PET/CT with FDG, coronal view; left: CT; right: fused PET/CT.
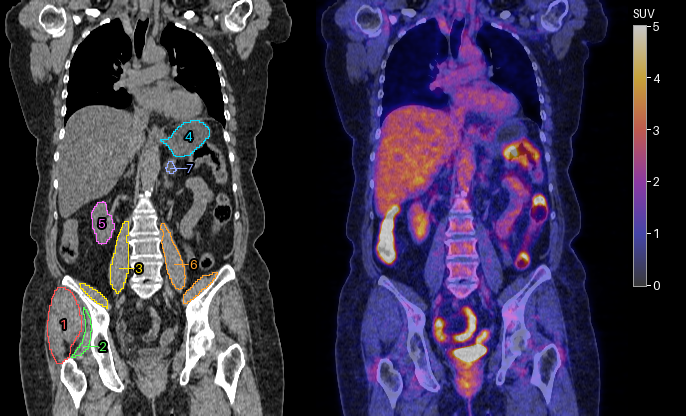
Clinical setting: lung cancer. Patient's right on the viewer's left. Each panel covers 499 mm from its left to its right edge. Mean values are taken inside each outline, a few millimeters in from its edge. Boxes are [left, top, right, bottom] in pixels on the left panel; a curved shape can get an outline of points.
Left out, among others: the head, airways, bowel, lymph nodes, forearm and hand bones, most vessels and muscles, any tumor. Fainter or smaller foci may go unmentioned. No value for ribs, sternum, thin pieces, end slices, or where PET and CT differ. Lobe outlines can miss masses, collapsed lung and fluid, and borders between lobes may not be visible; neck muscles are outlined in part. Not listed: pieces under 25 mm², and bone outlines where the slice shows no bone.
The plane lies in the middle of the trunk.
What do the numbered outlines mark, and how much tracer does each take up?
1: right gluteus medius, SUVmean 0.9
2: right gluteus minimus, SUVmean 1.1
3: right psoas and iliacus, SUVmean 1.1
4: stomach, SUVmean 1.1; in or next to it: peak above SUV 5, the top of the scale
5: right kidney, SUVmean 2.7
6: left iliopsoas, SUVmean 1.0
7: pancreas, SUVmean 1.2
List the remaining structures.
Left adrenal gland: [163, 172, 172, 188]
Right adrenal gland: [124, 165, 133, 177]
Urinary bladder: [138, 349, 169, 357]; peak above SUV 5, the top of the scale
Liver: [58, 105, 133, 216] and [138, 133, 144, 149]; SUVmean 2.8
Right lower lobe: [65, 82, 130, 121]; SUVmean 0.6
Right middle lobe: [89, 81, 114, 91]
Left upper lobe: [160, 24, 224, 123]; SUVmean 0.4
Right upper lobe: [68, 21, 130, 83]; SUVmean 0.5
Myocardium: outline 175,88 184,88 199,97 201,111 198,115 184,121 166,117 166,112 181,116 182,114 189,114 195,108 195,103 190,96 182,93 172,93; SUVmean 1.5
Left atrium: [136, 84, 171, 111]; SUVmean 2.1
Right atrium: [138, 109, 143, 111]
Left ventricle: [166, 94, 194, 115]; SUVmean 2.1
Aorta: [141, 146, 158, 192] and [143, 47, 164, 63]; SUVmean 2.3
Left iliac vein: [163, 279, 172, 297]
Inferior vena cava: [129, 109, 148, 160]; SUVmean 2.2
Portal and splenic vein: [164, 163, 166, 166]
Pulmonary artery: [119, 64, 167, 85]; SUVmean 1.9
Left gluteus medius: [219, 279, 245, 338]; SUVmean 0.9
Left gluteus minimus: [208, 294, 226, 342]; SUVmean 1.0
Left ilium, acetabulum and ischium: outline 225,264 231,266 234,278 219,286 208,302 206,319 213,336 209,340 205,339 203,355 200,355 190,367 187,381 184,385 181,385 179,373 185,366 185,345 186,335 188,334 188,319 186,318 185,309 191,300 213,282 219,270; SUVmean 1.2
Right ilium, acetabulum and ischium: outline 65,275 68,275 86,296 100,305 107,313 107,344 111,350 111,359 116,376 123,386 121,391 113,391 102,381 98,372 99,365 91,349 93,328 90,311 76,291 62,284; SUVmean 1.0
Sacrum: [132, 281, 158, 299]; SUVmean 1.7
Left clavicle: [185, 11, 193, 18]
Right clavicle: [86, 9, 98, 16]
Left femur: [214, 343, 243, 404] and [198, 335, 212, 351]; SUVmean 0.7
Right femur: [60, 358, 86, 408]; SUVmean 0.6
Left humerus: [224, 0, 251, 31]; SUVmean 0.8
Right humerus: [39, 4, 65, 33]; SUVmean 0.5
Right scapula: [52, 28, 64, 36] and [73, 15, 79, 23]
Vertebrae (parts of four levels): [134, 197, 154, 211] and [129, 215, 158, 235] and [129, 238, 161, 258] and [131, 262, 161, 280]; SUVmean 2.2
Right ribs: [100, 19, 109, 25] and [82, 32, 89, 36] and [72, 45, 76, 51] and [65, 62, 69, 68] and [63, 75, 67, 81] and [62, 90, 67, 98] and [62, 107, 65, 115] and [60, 129, 62, 138] and [54, 152, 57, 160] and [53, 180, 56, 188] and [53, 212, 56, 218]
Left ribs: [175, 24, 184, 29] and [196, 34, 201, 38] and [208, 47, 213, 53] and [216, 62, 220, 70] and [219, 77, 224, 85] and [222, 96, 227, 102] and [224, 111, 229, 119] and [224, 131, 229, 140] and [230, 152, 232, 160] and [232, 184, 235, 190] and [235, 212, 238, 218]
Increased uptake in or close to the urinary bladder lies at [136, 332, 170, 364]; peak above SUV 5, the top of the scale. Increased uptake in or close to the right kidney lies at [102, 227, 105, 233]; peak SUV 4.2 in this picture.
There is also increased uptake at [218, 195, 228, 205] and [205, 253, 210, 259] (highest among them: peak above SUV 5, the top of the scale), outside the named organs. Uptake is also increased at [61, 206, 82, 263], [138, 309, 159, 340], [119, 319, 126, 327] and [120, 330, 126, 340] (highest among them: peak above SUV 5, the top of the scale).